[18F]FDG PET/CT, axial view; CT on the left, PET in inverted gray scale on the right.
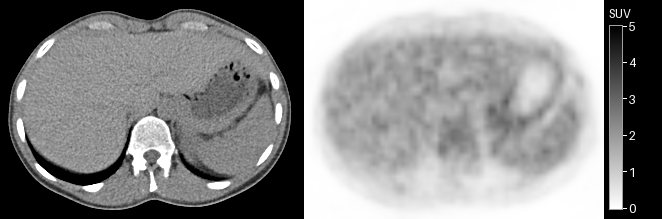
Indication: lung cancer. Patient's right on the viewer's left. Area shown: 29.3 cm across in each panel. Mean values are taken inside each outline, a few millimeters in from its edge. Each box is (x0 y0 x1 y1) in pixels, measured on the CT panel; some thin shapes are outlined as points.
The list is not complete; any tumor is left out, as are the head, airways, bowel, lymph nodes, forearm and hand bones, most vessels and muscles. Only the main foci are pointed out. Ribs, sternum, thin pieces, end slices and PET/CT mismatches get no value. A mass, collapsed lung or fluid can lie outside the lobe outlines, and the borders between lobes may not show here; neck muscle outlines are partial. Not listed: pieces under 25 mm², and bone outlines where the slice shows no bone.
Level of the lung bases and upper abdomen.
Anatomy and uptake:
- Liver: (24 32 250 173); SUVmean 1.8
- Right lower lobe: outline 34,152 52,166 85,177 105,171 120,158 120,163 104,179 93,183 75,183 49,173 38,162
- Spleen: (197 95 273 174); SUVmean 1.9
- Stomach: (180 58 257 133); SUVmean 1.6
- Aorta: (157 100 179 117); SUVmean 1.7
- Inferior vena cava: (128 101 139 109)
- Left deep back muscles: (158 171 207 197); SUVmean 0.5
- Right deep back muscles: (101 172 148 199); SUVmean 0.6
- Vertebrae (parts of two levels): (129 117 173 176) and (151 174 156 190); SUVmean 2.3
- Right ribs: (38 40 53 54) and (17 80 25 97) and (17 118 23 139) and (35 163 54 179) and (83 183 100 191)
- Left ribs: (246 40 261 53) and (271 74 277 86) and (277 103 281 122) and (258 144 271 163) and (209 181 228 188)